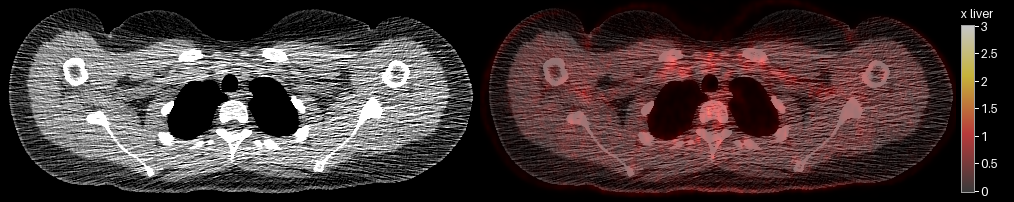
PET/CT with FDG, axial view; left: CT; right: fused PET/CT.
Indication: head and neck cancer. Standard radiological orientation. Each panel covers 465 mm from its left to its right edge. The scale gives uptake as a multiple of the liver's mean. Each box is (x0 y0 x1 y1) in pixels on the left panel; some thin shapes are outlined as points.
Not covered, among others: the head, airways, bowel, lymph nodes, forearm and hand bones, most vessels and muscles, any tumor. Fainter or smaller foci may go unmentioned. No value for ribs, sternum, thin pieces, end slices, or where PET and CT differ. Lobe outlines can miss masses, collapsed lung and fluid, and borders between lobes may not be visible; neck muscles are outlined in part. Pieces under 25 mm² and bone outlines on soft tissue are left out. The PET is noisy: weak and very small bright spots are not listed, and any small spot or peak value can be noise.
Level of the thoracic inlet.
[{"structure": "left upper lobe", "location": "(248 79 293 134)", "uptake": "mean uptake 0.2 times the liver's"}, {"structure": "right upper lobe", "location": "(171 82 224 137)", "uptake": "mean uptake 0.1 times the liver's"}, {"structure": "left deep back muscles", "location": "(238 142 265 165)", "uptake": "mean uptake 0.4 times the liver's"}, {"structure": "right deep back muscles", "location": "(201 139 229 165)", "uptake": "mean uptake 0.4 times the liver's"}, {"structure": "left clavicle", "location": "(262 48 287 60)"}, {"structure": "right clavicle", "location": "(178 50 202 60)"}, {"structure": "left humerus", "location": "(381 60 409 88)", "uptake": "mean uptake 0.4 times the liver's"}, {"structure": "right humerus", "location": "(63 57 87 85)", "uptake": "mean uptake 0.4 times the liver's"}, {"structure": "left scapula", "location": "outline 370,96 378,99 383,107 382,113 378,117 366,120 351,136 359,111 and (314 138 350 170)", "uptake": "mean uptake 0.4 times the liver's"}, {"structure": "right scapula", "location": "outline 97,110 106,117 115,139 152,170 150,175 138,160 120,148 102,126 88,122 87,116"}, {"structure": "vertebrae (parts of two levels)", "location": "(219 100 248 122) and outline 218,129 222,129 233,136 247,131 250,134 237,145 232,155 229,144 217,134 and (255 140 260 145)", "uptake": "mean uptake 0.8 times the liver's"}, {"structure": "right ribs", "location": "(162 101 172 113) and (159 132 172 143) and (191 140 203 148)"}, {"structure": "left ribs", "location": "(292 96 304 112) and (295 126 308 141) and (263 138 280 150)"}]